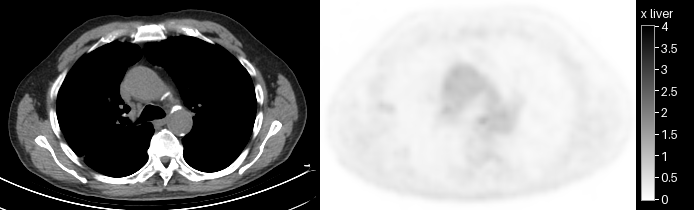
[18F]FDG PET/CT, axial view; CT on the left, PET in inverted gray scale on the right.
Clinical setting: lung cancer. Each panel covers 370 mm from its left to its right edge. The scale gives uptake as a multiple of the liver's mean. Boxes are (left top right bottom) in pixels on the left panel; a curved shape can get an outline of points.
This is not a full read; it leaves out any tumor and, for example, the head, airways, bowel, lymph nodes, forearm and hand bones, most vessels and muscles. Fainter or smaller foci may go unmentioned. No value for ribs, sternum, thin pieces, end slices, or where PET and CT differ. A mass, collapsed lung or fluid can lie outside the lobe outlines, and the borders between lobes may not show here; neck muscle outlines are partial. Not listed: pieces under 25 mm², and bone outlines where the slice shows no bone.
Thoracic level.
Left lower lobe (183 130 248 172): mean uptake 0.2 times the liver's. Right lower lobe, (84 124 154 177), mean uptake 0.2 times the liver's. Left upper lobe (144 37 256 134): mean uptake 0.2 times the liver's. The right upper lobe is at (56 42 148 157), mean uptake 0.2 times the liver's. Aorta (126 68 165 99) and (167 109 192 134): mean uptake 0.8 times the liver's. Left deep back muscles: (170 175 191 187). Right deep back muscles at (142 175 161 188). Left scapula: outline 274,121 280,123 279,129 265,141 259,156 239,173 239,170 243,166 250,163 257,156. Right scapula at outline 41,135 48,142 57,160 67,169 84,178 85,182 63,169 56,162 51,152 36,142 36,138. Sternum at (134 25 164 41). Vertebrae (parts of two levels) at (152 130 180 156) and outline 157,160 165,169 172,160 174,160 177,166 170,170 155,169 151,175 140,181 143,175 151,169 154,169 and (179 170 193 179) and (160 171 171 183). Right ribs at (89 38 108 51) and (51 74 64 97) and (51 113 59 136) and (62 146 79 165) and outline 149,154 153,157 152,165 135,182 112,183 98,178 99,176 123,178 134,174 147,163. Left ribs: (189 31 212 43) and (240 60 254 75) and (256 87 262 103) and (253 115 261 136) and outline 244,152 245,156 233,171 213,178 195,180 194,176 177,161 178,155 181,154 191,168 203,173 214,173 227,168.